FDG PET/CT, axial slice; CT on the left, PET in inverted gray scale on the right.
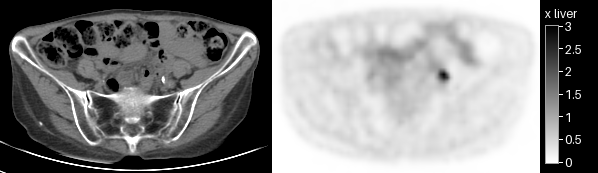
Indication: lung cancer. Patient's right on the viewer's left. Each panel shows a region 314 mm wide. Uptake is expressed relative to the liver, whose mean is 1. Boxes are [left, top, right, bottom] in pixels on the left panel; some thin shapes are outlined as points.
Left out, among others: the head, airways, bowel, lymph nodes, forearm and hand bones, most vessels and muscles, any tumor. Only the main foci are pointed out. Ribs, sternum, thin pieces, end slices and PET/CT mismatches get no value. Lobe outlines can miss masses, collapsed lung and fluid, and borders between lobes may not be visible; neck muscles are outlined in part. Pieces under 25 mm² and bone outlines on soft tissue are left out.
The slice passes through the pelvis.
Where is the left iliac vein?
At [164, 78, 174, 87].
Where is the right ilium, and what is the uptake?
Outline 19,35 26,40 37,60 55,77 77,91 86,92 86,110 92,121 92,136 97,141 96,144 90,144 81,134 65,90 53,78 12,49 13,39; mean uptake 0.4 times the liver's.
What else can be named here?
Left iliac artery: [162, 68, 169, 76]
Left iliacus: outline 224,59 226,59 225,63 216,72 192,86 184,86 184,82 197,71 212,67
Left gluteus maximus: outline 216,109 218,116 208,128 195,138 179,143 194,122; mean uptake 0.3 times the liver's
Left gluteus medius: outline 250,54 252,62 246,72 214,105 194,117 195,107 204,92 233,71; mean uptake 0.3 times the liver's
Right gluteus medius: outline 19,59 47,79 65,98 70,107 69,117 54,111 42,100; mean uptake 0.3 times the liver's
Right deep back muscles: [103, 138, 126, 152]
Right iliac vein: [94, 74, 100, 80]
Sacrum: [87, 88, 178, 151]; mean uptake 0.4 times the liver's
Right psoas: [78, 58, 97, 77]; mean uptake 0.3 times the liver's
Left deep back muscles: [139, 141, 155, 151]
Right gluteus maximus: [50, 116, 78, 139]; mean uptake 0.4 times the liver's
Right iliacus: outline 44,64 54,70 70,74 83,83 83,87 76,88 68,85 55,76
Left ilium: outline 246,32 255,37 255,44 230,69 202,88 185,128 176,139 170,141 168,134 176,118 179,93 199,85 218,71; mean uptake 0.3 times the liver's
Left psoas: [169, 60, 189, 76]; mean uptake 0.3 times the liver's
There is also increased uptake at [167, 72, 175, 79] (peak uptake 2.9 times the liver's mean).